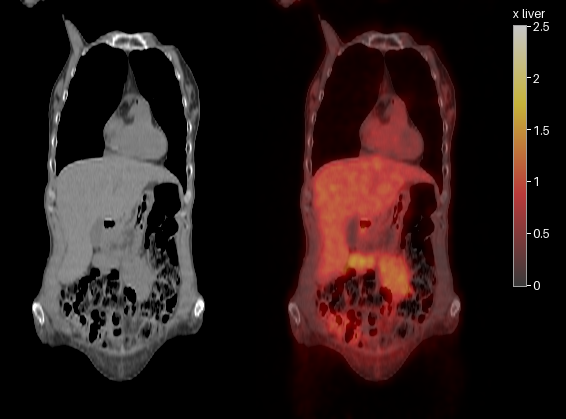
FDG PET/CT, coronal view; CT on the left, PET fused with CT on the right.
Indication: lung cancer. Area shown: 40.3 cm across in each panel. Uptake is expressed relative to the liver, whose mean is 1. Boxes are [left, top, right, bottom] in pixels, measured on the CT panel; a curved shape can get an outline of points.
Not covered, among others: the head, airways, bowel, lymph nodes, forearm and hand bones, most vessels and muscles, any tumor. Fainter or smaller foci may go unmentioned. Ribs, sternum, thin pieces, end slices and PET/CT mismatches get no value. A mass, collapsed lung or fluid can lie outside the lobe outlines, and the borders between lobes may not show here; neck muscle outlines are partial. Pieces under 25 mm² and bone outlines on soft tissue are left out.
The plane lies in the front part of the trunk.
Anatomy and uptake:
- Gallbladder: [89, 219, 102, 246]; about 0.4 x liver
- Liver: [56, 156, 171, 280]; here 1.0 times the whole liver's mean
- Lower lobe of the left lung: [171, 163, 186, 187]
- Lower lobe of the right lung: [56, 159, 71, 171]
- Middle lobe of the right lung: [56, 106, 111, 158]; about 0.2 x liver
- Upper lobe of the left lung: [129, 50, 186, 168]; about 0.1 x liver
- Upper lobe of the right lung: [65, 44, 126, 108]; about 0.1 x liver
- Stomach with its contents: [119, 191, 154, 249]; about 0.5 x liver
- Heart muscle: [140, 128, 168, 158]
- Right atrium: [102, 109, 119, 146]; about 0.5 x liver
- Left ventricle: [148, 134, 165, 155]; about 0.5 x liver
- Right ventricle: [114, 103, 153, 158]; about 0.7 x liver
- Pulmonary artery: [139, 100, 146, 105]
- Left iliac bone: [194, 300, 203, 315]
- Right iliac bone: [33, 303, 43, 324]
- Sternum: [112, 34, 146, 49]
- Right ribs: [71, 69, 74, 77] and [63, 91, 66, 99] and [56, 113, 59, 121] and [52, 138, 56, 146] and [50, 159, 55, 171]
- Left ribs: [166, 53, 170, 58] and [175, 72, 178, 80] and [182, 100, 185, 105] and [187, 122, 190, 130] and [185, 144, 190, 152] and [186, 166, 191, 174]